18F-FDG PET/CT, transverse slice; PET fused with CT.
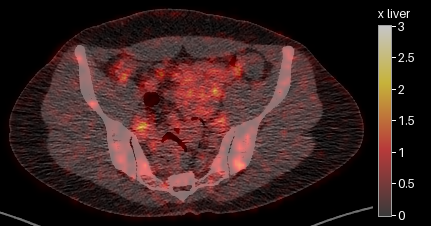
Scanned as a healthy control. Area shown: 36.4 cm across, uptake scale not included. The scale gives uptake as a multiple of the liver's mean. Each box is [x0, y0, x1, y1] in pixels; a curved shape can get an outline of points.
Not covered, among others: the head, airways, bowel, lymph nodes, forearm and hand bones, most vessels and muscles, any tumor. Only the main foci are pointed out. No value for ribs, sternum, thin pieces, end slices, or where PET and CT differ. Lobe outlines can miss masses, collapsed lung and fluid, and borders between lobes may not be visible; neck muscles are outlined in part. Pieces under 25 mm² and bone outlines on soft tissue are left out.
Pelvic level.
Left iliac artery at [220, 107, 225, 114]. Left iliac vein at [215, 116, 227, 126]. The right iliac vein is at [134, 113, 142, 124]. The left gluteus maximus is at outline 300,138 310,139 311,148 290,168 248,191 234,195 224,192 229,184 258,162 277,155, mean uptake 0.2 times the liver's. Right gluteus maximus outline 51,132 71,139 112,172 133,179 145,192 145,198 134,200 121,195 67,166 49,148 47,135: mean uptake 0.2 times the liver's. Left gluteus medius [260, 67, 319, 151]: mean uptake 0.2 times the liver's. Right gluteus medius outline 60,67 65,70 66,91 71,100 107,144 105,154 95,154 79,137 55,128 44,118 44,96 55,70: mean uptake 0.2 times the liver's. Left gluteus minimus: [281, 58, 302, 106]. The right gluteus minimus is at outline 69,58 76,62 80,95 93,110 97,120 78,106 67,91 66,69, mean uptake 0.2 times the liver's. Left iliopsoas, [223, 59, 282, 121], mean uptake 0.2 times the liver's. Right iliopsoas [91, 69, 139, 121]: mean uptake 0.2 times the liver's. Left ilium, outline 288,45 294,51 287,94 257,125 248,165 231,174 228,158 235,137 234,129 253,118 274,97 283,75 283,47, mean uptake 0.7 times the liver's. Right ilium outline 77,45 82,45 85,50 91,88 103,111 130,133 128,144 136,167 134,177 115,168 109,152 106,124 81,94 75,55: mean uptake 0.4 times the liver's. The sacrum is at outline 228,132 233,132 227,152 228,177 216,185 200,186 181,200 165,189 151,189 138,180 137,159 132,146 134,136 151,172 161,181 167,181 169,176 184,172 193,172 195,179 202,178 211,169 221,139, mean uptake 0.7 times the liver's.